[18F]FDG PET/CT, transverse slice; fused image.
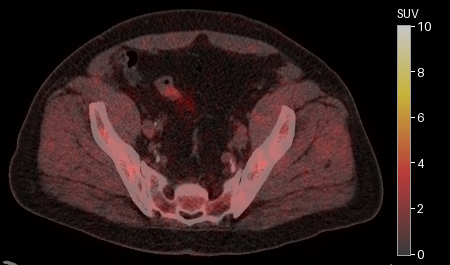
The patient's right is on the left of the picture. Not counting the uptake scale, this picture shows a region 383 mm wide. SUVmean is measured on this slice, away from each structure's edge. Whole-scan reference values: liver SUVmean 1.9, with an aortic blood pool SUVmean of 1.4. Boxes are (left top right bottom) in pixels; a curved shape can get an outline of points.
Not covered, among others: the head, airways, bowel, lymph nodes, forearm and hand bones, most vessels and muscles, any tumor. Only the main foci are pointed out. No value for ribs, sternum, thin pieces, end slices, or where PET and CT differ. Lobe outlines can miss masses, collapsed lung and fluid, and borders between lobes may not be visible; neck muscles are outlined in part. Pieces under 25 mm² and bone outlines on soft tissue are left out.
Pelvic level.
| Structure | Location | Uptake |
|---|---|---|
| left iliac artery | (239 122 245 131) | - |
| right iliac artery | (153 121 160 127) | - |
| left iliac vein | (233 128 246 149) | - |
| right iliac vein | (143 121 154 137) | - |
| right paraspinal muscles | (166 219 179 226) | - |
| left gluteus maximus | (240 187 349 230) | mean SUV 0.9 |
| right gluteus maximus | (43 179 140 224) | mean SUV 0.8 |
| left gluteus medius | (264 108 349 197) | mean SUV 1.3 |
| right gluteus medius | (40 105 122 189) | mean SUV 1.2 |
| left gluteus minimus | outline 310,107 319,111 311,140 293,161 278,163 297,137 301,113 | mean SUV 1.2 |
| right gluteus minimus | outline 70,101 79,102 85,108 89,132 105,151 109,163 93,157 76,137 | mean SUV 1.1 |
| left iliopsoas muscle | (247 82 309 143) | mean SUV 1.3 |
| right iliopsoas muscle | (83 81 140 141) | mean SUV 1.2 |
| left iliac bone | outline 284,105 294,113 291,144 272,165 248,206 235,217 233,205 241,173 253,151 272,132 | mean SUV 1.8 |
| right iliac bone | outline 93,102 103,104 112,129 136,151 151,214 144,214 133,201 115,162 93,137 90,121 90,104 | mean SUV 1.8 |
| sacrum | (141 162 239 224) | mean SUV 1.7 |